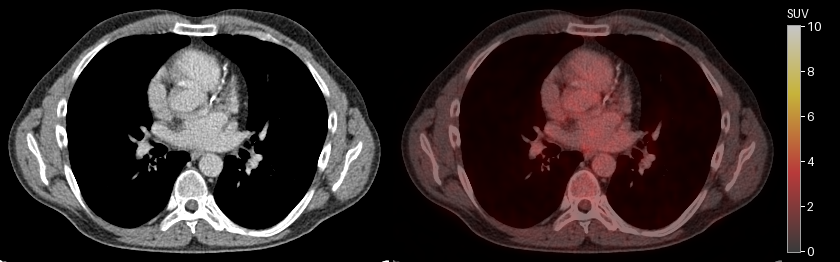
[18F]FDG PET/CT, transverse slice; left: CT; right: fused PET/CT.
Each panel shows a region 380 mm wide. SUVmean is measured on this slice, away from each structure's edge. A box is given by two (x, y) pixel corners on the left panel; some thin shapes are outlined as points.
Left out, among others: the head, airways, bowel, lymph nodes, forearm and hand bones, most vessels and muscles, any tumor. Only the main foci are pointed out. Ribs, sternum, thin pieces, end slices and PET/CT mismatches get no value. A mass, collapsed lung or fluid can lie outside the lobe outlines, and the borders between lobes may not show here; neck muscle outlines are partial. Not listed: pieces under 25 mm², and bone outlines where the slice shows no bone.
Thoracic level.
Structures:
- Left lower lobe: (214, 142)-(321, 228); SUVmean 0.7
- Right lower lobe: (71, 151)-(189, 227); SUVmean 0.7
- Right middle lobe: (70, 35)-(189, 153); SUVmean 0.6
- Left upper lobe: (205, 35)-(327, 153); SUVmean 0.5
- Right upper lobe: outline (165, 34) (173, 34) (139, 48) (124, 60) (115, 87) (94, 94) (76, 106) (69, 122) (73, 134) (86, 145) (105, 153) (70, 158) (66, 114) (71, 92) (83, 69) (102, 49) (117, 40); SUVmean 0.4
- Left atrium: (176, 109)-(227, 147); SUVmean 2.0
- Right atrium: (145, 77)-(169, 116); SUVmean 1.5
- Right ventricle: (167, 48)-(219, 87); SUVmean 1.7
- Aorta: (170, 89)-(202, 113) and (199, 154)-(222, 176); SUVmean 2.0
- Left deep back muscles: (197, 222)-(227, 241); SUVmean 1.0
- Right deep back muscles: (156, 223)-(189, 242); SUVmean 1.0
- Left scapula: (333, 143)-(361, 189)
- Right scapula: (27, 135)-(46, 182)
- Sternum: (176, 23)-(216, 35)
- Vertebrae (parts of two levels): (160, 171)-(222, 230) and (187, 222)-(196, 231); SUVmean 1.9
- Right ribs: (73, 43)-(104, 78) and (57, 100)-(65, 116) and (56, 126)-(67, 148) and (65, 166)-(85, 208) and (168, 197)-(175, 210)
- Left ribs: (310, 65)-(329, 94) and (328, 112)-(335, 131) and (317, 145)-(329, 170) and outline (311, 191) (309, 201) (299, 215) (286, 227) (267, 236) (228, 230) (207, 205) (211, 196) (232, 224) (247, 232) (267, 231) (283, 222)